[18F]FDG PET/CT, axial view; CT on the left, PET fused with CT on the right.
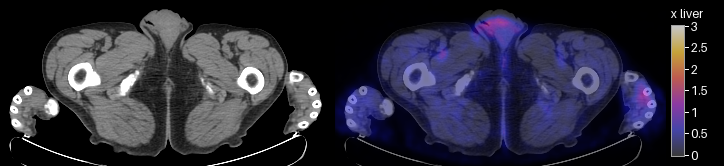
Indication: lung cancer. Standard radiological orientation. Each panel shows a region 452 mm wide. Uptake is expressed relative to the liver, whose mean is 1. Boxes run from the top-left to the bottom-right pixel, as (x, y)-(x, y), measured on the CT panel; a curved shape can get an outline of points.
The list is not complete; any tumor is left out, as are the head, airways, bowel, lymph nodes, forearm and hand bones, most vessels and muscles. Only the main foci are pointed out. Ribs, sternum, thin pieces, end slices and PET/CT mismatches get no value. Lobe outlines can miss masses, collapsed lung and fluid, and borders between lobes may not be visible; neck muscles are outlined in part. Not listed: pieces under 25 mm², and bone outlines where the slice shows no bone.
Pelvic level.
On this slice:
- Left gluteus maximus: (188, 99)-(247, 143); mean uptake 0.3 times the liver's
- Right gluteus maximus: (86, 97)-(152, 143); mean uptake 0.3 times the liver's
- Left ischium: (206, 85)-(211, 92)
- Right ischium: (120, 71)-(138, 95)
- Left femur: (237, 67)-(263, 94); mean uptake 0.3 times the liver's
- Right femur: (68, 62)-(100, 90); mean uptake 0.3 times the liver's